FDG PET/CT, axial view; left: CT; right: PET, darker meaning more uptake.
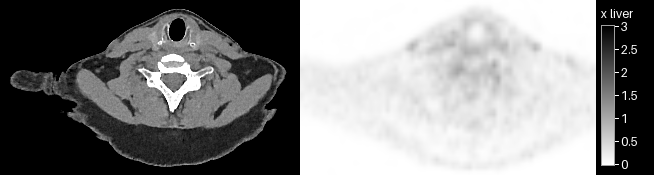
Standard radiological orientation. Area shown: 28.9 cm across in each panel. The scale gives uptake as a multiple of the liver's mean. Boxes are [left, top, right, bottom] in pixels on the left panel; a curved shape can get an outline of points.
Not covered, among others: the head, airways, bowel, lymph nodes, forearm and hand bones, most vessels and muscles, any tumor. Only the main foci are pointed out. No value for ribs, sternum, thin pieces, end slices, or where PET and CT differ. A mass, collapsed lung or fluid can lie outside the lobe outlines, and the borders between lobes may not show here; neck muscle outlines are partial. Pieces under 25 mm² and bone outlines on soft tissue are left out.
The slice passes through the lower neck.
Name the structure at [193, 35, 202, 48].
Left thyroid lobe.
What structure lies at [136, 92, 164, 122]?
Right deep back muscles (part), mean uptake 0.3 times the liver's.
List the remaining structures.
Left deep back muscles (part): [180, 95, 210, 125]; mean uptake 0.3 times the liver's
Right thyroid lobe: [150, 32, 159, 50]
Vertebrae (parts of two levels): [166, 55, 179, 57] and outline 160,62 164,66 186,63 193,72 209,66 212,71 199,78 199,90 189,91 174,107 170,107 159,90 146,87 146,77 137,71 142,68 156,72